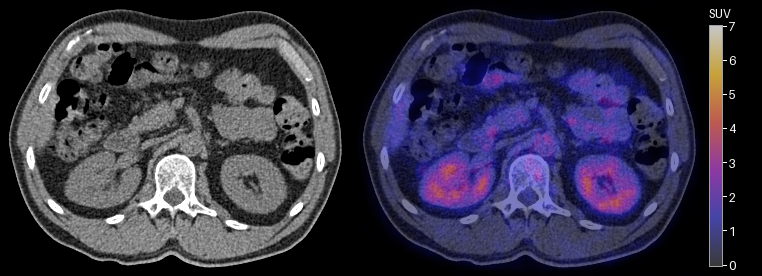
[18F]FDG PET/CT, axial slice; CT on the left, PET fused with CT on the right.
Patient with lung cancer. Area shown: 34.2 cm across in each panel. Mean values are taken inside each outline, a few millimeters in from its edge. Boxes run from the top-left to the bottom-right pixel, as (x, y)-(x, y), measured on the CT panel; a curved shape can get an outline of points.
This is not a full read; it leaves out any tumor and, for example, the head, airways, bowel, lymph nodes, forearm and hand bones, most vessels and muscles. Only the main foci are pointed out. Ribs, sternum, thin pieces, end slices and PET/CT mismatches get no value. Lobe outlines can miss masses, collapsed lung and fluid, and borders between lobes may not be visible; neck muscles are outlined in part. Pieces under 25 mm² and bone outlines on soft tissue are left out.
Abdominal level.
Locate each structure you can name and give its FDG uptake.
Left adrenal gland: (217, 140)-(227, 146). The left kidney is at (220, 154)-(287, 213), SUVmean 2.6. Right kidney, (64, 151)-(140, 207), SUVmean 2.9. Liver: (35, 94)-(56, 147). Pancreas, (132, 100)-(174, 130), SUVmean 1.5. Aorta (180, 133)-(202, 155): SUVmean 2.0. Inferior vena cava: (141, 139)-(156, 147). The left deep back muscles are at (178, 216)-(264, 253), SUVmean 0.5. The right deep back muscles are at (80, 214)-(167, 250), SUVmean 0.6. The left psoas is at (201, 179)-(207, 193). Right psoas: (143, 182)-(150, 193). The vertebra is at (138, 155)-(215, 217), SUVmean 1.5. Right ribs at (40, 83)-(50, 101) and (27, 147)-(33, 167) and (47, 199)-(62, 212) and (106, 216)-(122, 223). Left ribs at (312, 99)-(319, 113) and (317, 153)-(324, 169) and (291, 202)-(302, 215) and (226, 220)-(247, 229).